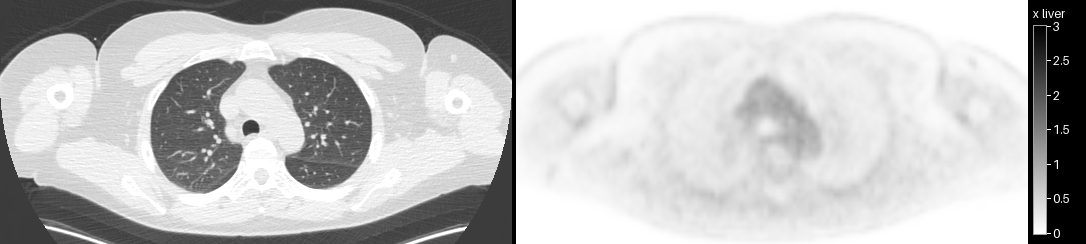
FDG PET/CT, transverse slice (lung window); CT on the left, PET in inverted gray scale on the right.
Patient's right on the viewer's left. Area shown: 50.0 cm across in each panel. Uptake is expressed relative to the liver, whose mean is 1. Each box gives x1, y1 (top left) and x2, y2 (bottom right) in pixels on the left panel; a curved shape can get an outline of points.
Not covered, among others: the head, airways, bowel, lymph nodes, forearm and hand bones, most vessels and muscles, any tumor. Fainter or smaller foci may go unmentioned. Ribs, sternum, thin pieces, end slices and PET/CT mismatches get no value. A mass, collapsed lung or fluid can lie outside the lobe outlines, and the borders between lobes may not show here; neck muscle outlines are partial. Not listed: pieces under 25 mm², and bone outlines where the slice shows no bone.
Thoracic level.
Anatomy and uptake:
- Left lower lobe: x1=285 y1=154 x2=357 y2=188; mean uptake 0.3 times the liver's
- Right lower lobe: x1=207 y1=174 x2=232 y2=191
- Left upper lobe: x1=270 y1=59 x2=370 y2=167; mean uptake 0.3 times the liver's
- Right upper lobe: x1=152 y1=60 x2=243 y2=191; mean uptake 0.3 times the liver's
- Aorta: x1=239 y1=80 x2=301 y2=148; mean uptake 0.9 times the liver's
- Left deep back muscles: x1=266 y1=191 x2=296 y2=213; mean uptake 0.4 times the liver's
- Right deep back muscles: x1=224 y1=191 x2=257 y2=216; mean uptake 0.5 times the liver's
- Left humerus: x1=445 y1=89 x2=470 y2=113; mean uptake 0.3 times the liver's
- Right humerus: x1=46 y1=83 x2=73 y2=108; mean uptake 0.2 times the liver's
- Left scapula: outline 393,168 399,172 394,183 391,186 380,186 374,189 357,208 353,209 352,206 359,203
- Right scapula: outline 127,175 142,192 163,208 164,212 161,212 148,199 133,195 122,183 123,177
- Sternum: x1=240 y1=42 x2=273 y2=59
- Vertebrae (parts of two levels): x1=246 y1=138 x2=274 y2=151 and outline 266,158 274,161 273,173 288,184 293,196 286,196 279,188 271,186 263,191 246,188 231,199 232,189 248,174 246,160; mean uptake 0.4 times the liver's
- Right ribs: x1=184 y1=50 x2=205 y2=65 and x1=149 y1=81 x2=165 y2=108 and x1=141 y1=140 x2=153 y2=168 and outline 242,162 244,173 227,194 200,205 180,199 181,194 196,195 215,191 230,180
- Left ribs: x1=312 y1=52 x2=333 y2=62 and x1=358 y1=80 x2=373 y2=105 and x1=371 y1=132 x2=380 y2=157 and outline 279,162 294,180 310,189 334,191 351,187 350,191 334,200 304,197 296,193 279,174